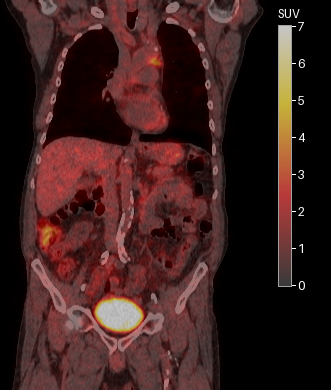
18F-FDG PET/CT, coronal slice; PET fused with CT.
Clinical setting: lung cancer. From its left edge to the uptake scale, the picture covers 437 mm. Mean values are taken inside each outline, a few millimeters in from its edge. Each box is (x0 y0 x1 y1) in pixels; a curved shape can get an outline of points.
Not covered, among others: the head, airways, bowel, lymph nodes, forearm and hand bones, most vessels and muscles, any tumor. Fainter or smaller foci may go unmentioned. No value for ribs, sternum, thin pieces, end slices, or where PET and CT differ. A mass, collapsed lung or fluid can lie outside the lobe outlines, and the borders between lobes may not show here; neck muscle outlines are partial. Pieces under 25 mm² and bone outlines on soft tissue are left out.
The plane lies in the middle of the trunk.
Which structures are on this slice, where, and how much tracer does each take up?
| Structure | Location | Uptake |
|---|---|---|
| urinary bladder | (94 298 142 333) | peak over SUV 7, where the scale ends |
| gallbladder | (78 178 86 186) | - |
| liver | (35 137 106 215) and (114 146 122 158) | SUVmean about 1.8 |
| left lower lobe | outline 198,103 205,103 207,107 210,153 205,147 193,141 140,140 142,135 149,135 150,137 163,135 170,124 178,122 | SUVmean about 0.2 |
| right lower lobe | (43 103 130 145) | SUVmean about 0.3 |
| right middle lobe | (56 86 113 113) | SUVmean about 0.4 |
| left upper lobe | (158 24 205 123) | SUVmean about 0.4 |
| right upper lobe | (59 30 117 89) | SUVmean about 0.3 |
| pancreas | (152 165 172 177) | SUVmean about 1.6 |
| stomach | (137 142 183 164) | SUVmean about 1.9 |
| left thyroid lobe | (136 0 146 31) | SUVmean about 0.9 |
| right thyroid lobe | (120 0 125 25) | - |
| myocardium | (153 112 168 132) | - |
| left atrium | (123 96 160 128) | SUVmean about 1.3 |
| aorta | (118 163 132 235) and (130 47 157 72) | SUVmean about 1.3 |
| left common iliac artery | (118 240 127 261) | - |
| left iliac artery | (151 294 155 301) | - |
| right iliac artery | (100 251 108 261) and (81 285 85 290) | - |
| left external iliac or femoral vein | (147 300 155 312) | - |
| left common iliac vein | (112 247 114 250) | - |
| right iliac vein | (79 292 85 303) | - |
| right common iliac vein | (106 244 110 246) | - |
| inferior vena cava | (100 144 117 239) | SUVmean about 1.4 |
| portal and splenic vein | (145 167 150 171) and (84 167 89 170) | - |
| pulmonary artery | (130 67 157 85) | SUVmean about 1.1 |
| left gluteus minimus | (191 281 202 308) | - |
| right gluteus minimus | (34 276 45 303) | - |
| left iliopsoas | (156 270 193 351) | SUVmean about 0.8 |
| right iliopsoas | (48 272 80 306) and (48 330 64 350) | SUVmean about 1.0 |
| left hip bone | outline 149,313 161,313 163,320 160,329 154,333 144,333 143,331 133,338 124,350 118,350 118,339 136,330 | SUVmean about 1.1 |
| left ilium | outline 200,262 204,262 206,271 185,298 182,310 176,312 177,302 181,294 191,284 195,270 | SUVmean about 0.8 |
| right hip bone | outline 71,306 87,307 89,309 91,318 103,333 114,337 116,341 114,350 109,353 109,347 106,346 106,343 95,329 88,329 87,331 76,329 67,314 67,309 | SUVmean about 0.9 |
| right ilium | outline 34,259 38,259 45,276 59,292 64,304 63,312 56,308 50,292 34,271 32,267 | SUVmean about 1.0 |
| left clavicle | (166 2 177 12) | - |
| right clavicle | (91 7 102 18) | SUVmean about 0.8 |
| right femur | (64 319 73 331) | - |
| left humerus | (208 0 238 21) | SUVmean about 0.4 |
| right humerus | (38 0 55 14) | SUVmean about 0.3 |
| right ribs | (88 24 101 29) and (74 34 80 40) and (62 49 66 57) and (58 62 63 70) and (56 79 59 87) and (51 94 55 104) and (46 112 52 123) and (40 133 45 143) and (36 154 39 162) and (31 178 33 186) | - |
| left ribs | (165 19 177 23) and (187 30 193 36) and (198 43 204 51) and (202 60 207 68) and (205 81 209 89) and (208 101 211 110) and (209 120 213 130) and (211 144 214 155) and (213 165 216 173) and (212 189 216 198) | - |
There is a focus of increased uptake in the chest, left of the midline, next to the aorta and the pulmonary artery (peak SUV 4.0 in this picture), at (152 60 160 65).